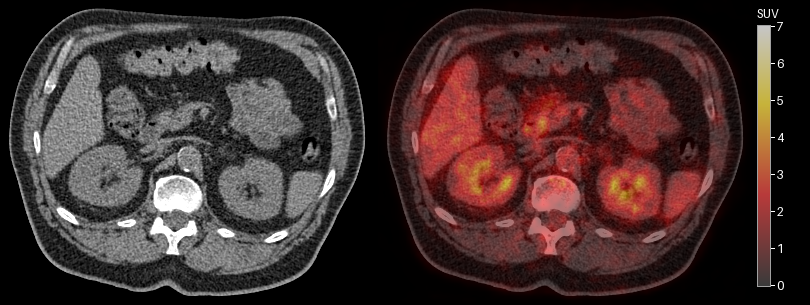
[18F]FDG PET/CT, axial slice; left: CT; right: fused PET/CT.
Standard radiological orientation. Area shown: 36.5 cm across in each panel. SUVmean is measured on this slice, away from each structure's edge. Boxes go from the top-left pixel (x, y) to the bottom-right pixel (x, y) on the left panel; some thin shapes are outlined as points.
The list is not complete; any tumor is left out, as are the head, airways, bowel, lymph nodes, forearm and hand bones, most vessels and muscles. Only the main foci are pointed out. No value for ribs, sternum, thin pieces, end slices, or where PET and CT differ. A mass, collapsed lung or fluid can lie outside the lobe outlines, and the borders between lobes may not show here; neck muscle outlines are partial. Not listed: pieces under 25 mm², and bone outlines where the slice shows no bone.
The slice passes through the abdomen.
Left kidney, (219, 157) to (282, 218), SUVmean about 2.5. The right kidney is at (68, 145) to (142, 206), SUVmean about 2.7. Liver, (42, 56) to (104, 176), SUVmean about 2.4. Pancreas (160, 104) to (192, 130): SUVmean about 2.1. Spleen, (287, 171) to (321, 216), SUVmean about 2.0. Aorta (177, 145) to (201, 169): SUVmean about 2.1. Inferior vena cava at (148, 139) to (164, 149). The left deep back muscles are at (182, 233) to (259, 270), SUVmean about 0.7. Right deep back muscles (86, 230) to (164, 260): SUVmean about 0.8. The right psoas is at (143, 196) to (150, 207). The vertebrae (parts of two levels) are at (154, 176) to (201, 212) and (150, 216) to (161, 233) and (188, 220) to (196, 233) and (156, 225) to (192, 253), SUVmean about 2.1. The right ribs are at (45, 80) to (55, 92) and (34, 130) to (39, 152) and (57, 207) to (76, 223) and (117, 220) to (135, 226). The left ribs are at (327, 98) to (335, 116) and (322, 168) to (335, 195) and (218, 229) to (233, 236) and (266, 230) to (287, 241).
Increased uptake in or close to the left kidney lies at (233, 180) to (239, 190), (242, 192) to (249, 198) and (258, 179) to (264, 186); highest among them: peak SUV 4.8 in this picture. Increased uptake in or close to the right kidney lies at (123, 178) to (132, 188); peak SUV 4.9 in this picture.